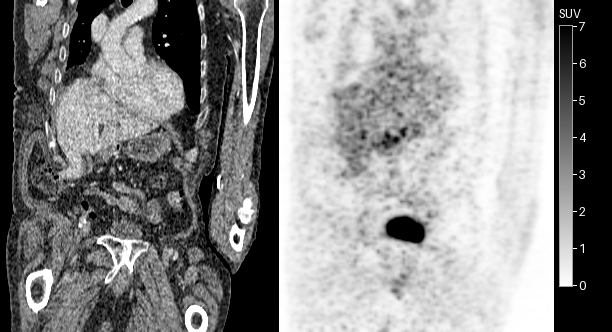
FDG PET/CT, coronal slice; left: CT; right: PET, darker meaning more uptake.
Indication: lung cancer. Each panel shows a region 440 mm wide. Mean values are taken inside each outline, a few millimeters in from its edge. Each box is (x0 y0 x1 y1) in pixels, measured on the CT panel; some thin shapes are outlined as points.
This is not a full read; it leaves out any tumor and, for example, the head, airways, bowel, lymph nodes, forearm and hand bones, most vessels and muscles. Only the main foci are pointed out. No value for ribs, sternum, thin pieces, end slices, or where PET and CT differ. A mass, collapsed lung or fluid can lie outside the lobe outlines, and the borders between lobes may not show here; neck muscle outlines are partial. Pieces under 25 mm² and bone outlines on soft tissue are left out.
The plane lies in the front part of the trunk.
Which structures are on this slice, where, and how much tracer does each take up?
| Structure | Location | Uptake |
|---|---|---|
| bladder | (111 218 140 237) | peak above the display maximum of SUV 7 |
| gallbladder | (82 154 92 173) | mean SUV 2.3, below the liver |
| liver | (55 79 157 177) | mean SUV 3.1 outside the foci |
| upper lobe of the left lung | (152 0 200 112) | mean SUV 0.6, well below the liver |
| upper lobe of the right lung | outline 79,0 113,1 100,8 96,16 92,17 89,26 90,46 83,61 78,63 70,61 69,63 72,65 67,68 68,60 71,57 69,49 72,48 69,44 70,36 74,24 79,22 78,15 81,12 77,8 | mean SUV 0.8, well below the liver |
| stomach with its contents | (125 131 169 160) and (106 144 118 153) | mean SUV 1.4; within 1 cm of its outline or inside it: peak above the display maximum of SUV 7 |
| heart muscle | (136 62 185 112) | mean SUV 2.2, below the liver |
| right atrium | (90 56 119 93) | mean SUV 2.9, similar to the liver |
| left ventricle | (156 71 179 106) | mean SUV 1.9, below the liver |
| right ventricle | (112 77 171 119) | mean SUV 2.7, similar to the liver |
| aorta | (101 0 154 74) | mean SUV 2.5, below the liver |
| left iliac or femoral artery | (174 251 176 256) | - |
| right iliac or femoral artery | (79 216 84 226) | - |
| left iliac or femoral vein | (163 246 169 260) | - |
| right iliac or femoral vein | (81 221 89 235) | - |
| pulmonary artery | (123 26 141 63) | mean SUV 2.5, below the liver |
| right iliopsoas muscle | (52 214 73 273) | mean SUV 1.5 |
| left pelvic bone | (125 240 147 273) | mean SUV 2.0 |
| right pelvic bone | (97 234 127 282) | mean SUV 1.3 |
| left femur | (185 304 207 331) | mean SUV 0.8 |
| right femur | (26 268 52 312) | mean SUV 0.9 |
| left humerus | (233 0 267 123) and (242 197 251 209) | mean SUV 0.8 |
| right scapula | (37 0 46 7) | - |
| right ribs | (70 0 74 3) and (62 24 68 37) and (59 47 64 59) and (55 69 59 82) and (49 88 53 102) and (46 124 53 145) | - |
| left ribs | (198 4 202 20) and (201 36 204 48) and (201 62 204 76) and (200 88 204 100) and (197 109 206 123) | - |
A focus of increased uptake lies in the liver, at (105 131 119 140); peak above the display maximum of SUV 7. There is a focus of increased uptake in the liver (SUV up to 6.4 here), at (101 141 104 143). Focal uptake in the liver, at (93 143 99 145): SUV up to 5.3 here.